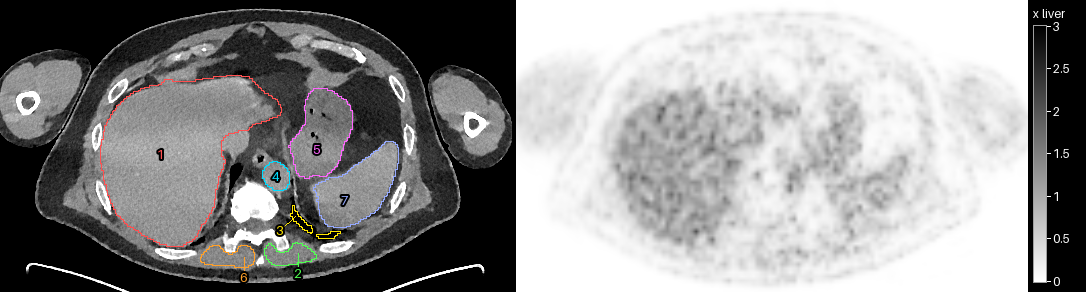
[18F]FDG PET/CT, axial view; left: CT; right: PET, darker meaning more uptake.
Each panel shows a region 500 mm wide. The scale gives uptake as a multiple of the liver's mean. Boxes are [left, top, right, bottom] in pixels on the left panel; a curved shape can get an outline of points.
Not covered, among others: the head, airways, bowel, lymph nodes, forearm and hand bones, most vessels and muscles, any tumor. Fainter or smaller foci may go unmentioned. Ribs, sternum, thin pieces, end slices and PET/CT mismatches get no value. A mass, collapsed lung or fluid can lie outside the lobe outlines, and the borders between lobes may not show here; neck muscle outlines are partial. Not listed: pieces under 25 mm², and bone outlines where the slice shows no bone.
Lower chest and upper abdomen.
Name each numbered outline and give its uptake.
1: liver, here 1.0 times the whole liver's mean
2: left deep back muscles, mean uptake 0.5 times the liver's
3: left lower lobe
4: aorta, mean uptake 0.9 times the liver's
5: stomach, mean uptake 0.8 times the liver's
6: right deep back muscles, mean uptake 0.4 times the liver's
7: spleen, mean uptake 0.7 times the liver's
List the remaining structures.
Right lower lobe: [232, 165, 240, 183]
Inferior vena cava: [222, 131, 248, 152]; mean uptake 0.9 times the liver's
Left humerus: [464, 111, 487, 137]; mean uptake 0.2 times the liver's
Right humerus: [15, 90, 39, 113]; mean uptake 0.3 times the liver's
Vertebra: [232, 199, 277, 219] and [226, 231, 287, 252]
Right ribs: [109, 79, 126, 102] and [92, 125, 100, 150] and [97, 182, 111, 215] and [155, 248, 195, 258]
Left ribs: [389, 75, 404, 101] and [405, 125, 413, 153] and [391, 183, 405, 213] and [319, 241, 351, 252]